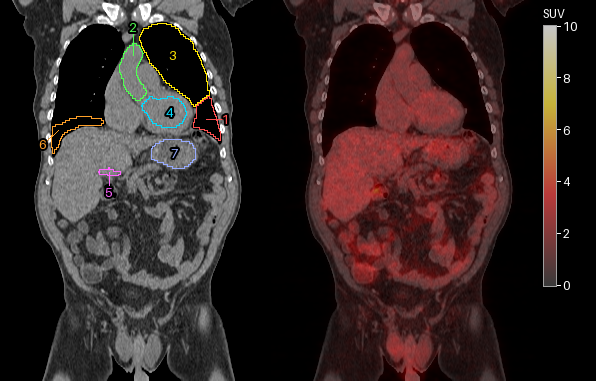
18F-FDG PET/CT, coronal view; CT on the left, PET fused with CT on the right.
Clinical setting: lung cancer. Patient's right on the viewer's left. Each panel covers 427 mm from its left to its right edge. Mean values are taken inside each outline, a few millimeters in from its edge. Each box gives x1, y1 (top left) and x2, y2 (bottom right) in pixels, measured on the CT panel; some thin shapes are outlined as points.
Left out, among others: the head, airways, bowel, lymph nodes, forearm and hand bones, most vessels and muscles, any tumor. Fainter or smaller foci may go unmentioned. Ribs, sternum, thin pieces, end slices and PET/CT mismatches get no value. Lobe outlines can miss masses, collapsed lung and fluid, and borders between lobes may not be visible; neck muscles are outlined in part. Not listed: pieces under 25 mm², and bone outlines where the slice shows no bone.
The plane lies in the middle of the trunk.
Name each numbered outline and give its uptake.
1: left lower lobe, SUVmean 0.3, well below the liver
2: aorta, SUVmean 1.9, below the liver
3: left upper lobe, SUVmean 0.3, well below the liver
4: left ventricle, SUVmean 2.3, similar to the liver
5: portal and splenic vein
6: right lower lobe, SUVmean 0.4, well below the liver
7: stomach, SUVmean 2.5, similar to the liver
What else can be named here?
Liver: x1=51 y1=126 x2=162 y2=222; SUVmean 2.6
Right middle lobe: x1=52 y1=79 x2=107 y2=125; SUVmean 0.4, well below the liver
Right upper lobe: x1=57 y1=24 x2=122 y2=83; SUVmean 0.4, well below the liver
Pancreas: outline 148,163 156,163 160,167 159,170 153,172 148,168 139,176 136,190 128,192 127,178 135,169; SUVmean 1.6, below the liver
Myocardium: outline 153,90 175,90 188,99 193,109 193,117 185,129 178,132 155,132 144,125 142,111 152,124 161,128 176,128 183,123 187,115 186,107 178,97 173,95 159,98 153,97 151,95; SUVmean 1.8, below the liver
Right atrium: x1=104 y1=83 x2=140 y2=129; SUVmean 2.0, below the liver
Inferior vena cava: x1=109 y1=128 x2=123 y2=134
Pulmonary artery: x1=137 y1=62 x2=158 y2=87; SUVmean 1.9, below the liver
Left clavicle: x1=139 y1=4 x2=150 y2=20; SUVmean 1.3
Right clavicle: x1=102 y1=4 x2=118 y2=20; SUVmean 1.4
Right ribs: x1=96 y1=15 x2=103 y2=23 and x1=78 y1=26 x2=84 y2=31 and x1=63 y1=41 x2=68 y2=48 and x1=57 y1=58 x2=59 y2=65 and x1=54 y1=77 x2=56 y2=83 and x1=51 y1=92 x2=54 y2=100 and x1=47 y1=109 x2=52 y2=119 and x1=45 y1=133 x2=50 y2=142 and x1=48 y1=156 x2=52 y2=164
Left ribs: x1=154 y1=15 x2=162 y2=22 and x1=175 y1=24 x2=181 y2=29 and x1=190 y1=36 x2=195 y2=42 and x1=200 y1=53 x2=205 y2=61 and x1=207 y1=71 x2=211 y2=78 and x1=210 y1=86 x2=215 y2=93 and x1=214 y1=103 x2=220 y2=112 and x1=220 y1=124 x2=223 y2=132 and x1=221 y1=146 x2=225 y2=155
Further areas of uptake in the abdomen or pelvis: x1=101 y1=188 x2=108 y2=192; peak SUV 4.9 in this picture.